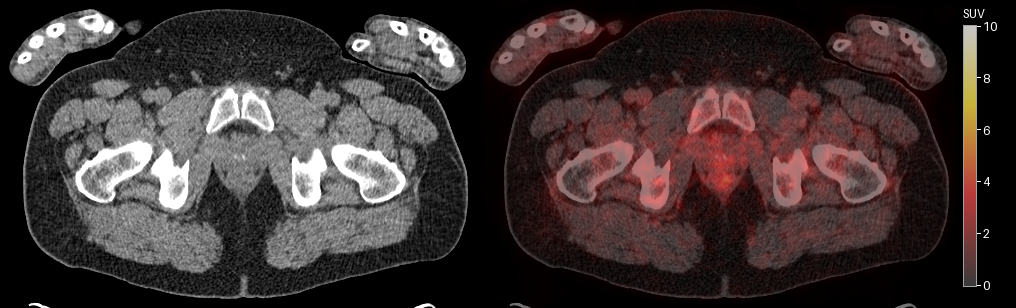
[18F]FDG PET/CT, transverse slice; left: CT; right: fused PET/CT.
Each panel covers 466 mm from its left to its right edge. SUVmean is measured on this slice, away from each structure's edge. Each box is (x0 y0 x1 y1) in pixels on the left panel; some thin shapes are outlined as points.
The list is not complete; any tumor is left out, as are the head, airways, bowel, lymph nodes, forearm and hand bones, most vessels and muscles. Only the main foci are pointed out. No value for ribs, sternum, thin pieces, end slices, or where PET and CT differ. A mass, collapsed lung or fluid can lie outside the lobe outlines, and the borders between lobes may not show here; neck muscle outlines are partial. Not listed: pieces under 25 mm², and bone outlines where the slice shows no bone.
Pelvis.
| Structure | Location | Uptake |
|---|---|---|
| left femoral artery | (327 94 338 105) | - |
| right femoral artery | (142 91 154 100) | - |
| left femoral vein | (312 91 323 104) | - |
| right femoral vein | (155 88 169 102) | - |
| left gluteus maximus | (269 203 411 267) | SUVmean about 0.7 |
| right gluteus maximus | (84 205 217 270) | SUVmean about 0.7 |
| left iliopsoas | (338 106 371 142) | SUVmean about 1.0 |
| right iliopsoas | (109 98 143 136) | SUVmean about 1.1 |
| left ischium | (292 155 325 205) | SUVmean about 1.8 |
| left pubic bone | (241 91 272 131) | SUVmean about 2.0 |
| right ischium | (156 160 188 208) | SUVmean about 2.1 |
| right pubic bone | (206 89 238 133) | SUVmean about 1.9 |
| left femur | (330 143 405 202) and (312 148 324 164) | SUVmean about 1.1 |
| right femur | (76 139 153 202) and (151 144 171 172) | SUVmean about 1.1 |
Further areas of uptake in the abdomen or pelvis: (242 176 247 185); peak SUV 4.6 in this picture.